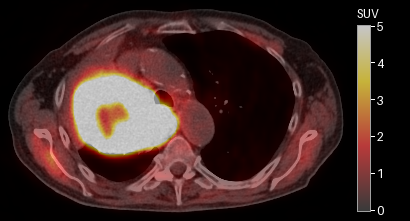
FDG PET/CT, transverse slice; fused image.
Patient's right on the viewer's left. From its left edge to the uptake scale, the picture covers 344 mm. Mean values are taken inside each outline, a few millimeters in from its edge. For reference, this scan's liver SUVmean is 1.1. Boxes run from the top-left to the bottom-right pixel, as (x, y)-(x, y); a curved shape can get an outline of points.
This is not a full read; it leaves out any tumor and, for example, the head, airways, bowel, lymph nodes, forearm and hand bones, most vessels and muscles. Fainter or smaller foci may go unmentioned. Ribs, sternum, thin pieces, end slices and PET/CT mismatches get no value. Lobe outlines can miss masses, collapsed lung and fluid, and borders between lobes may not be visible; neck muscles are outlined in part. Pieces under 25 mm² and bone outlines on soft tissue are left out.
Chest.
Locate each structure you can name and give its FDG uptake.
Structures:
- Left lower lobe: (201, 136)-(277, 179); SUVmean 0.3, well below the liver
- Right lower lobe: (81, 145)-(94, 163)
- Left upper lobe: (167, 31)-(292, 143); SUVmean 0.2, well below the liver
- Right upper lobe: (88, 150)-(155, 180); SUVmean 0.4, well below the liver
- Aorta: (139, 50)-(186, 93) and (178, 99)-(214, 146); SUVmean 0.8, below the liver
- Left deep back muscles: (184, 184)-(211, 198); SUVmean 0.7
- Right deep back muscles: (142, 184)-(174, 200); SUVmean 0.6
- Left scapula: outline (309, 130) (314, 130) (316, 135) (302, 144) (296, 164) (271, 187) (272, 181) (284, 174) (294, 163) (298, 154) (300, 138)
- Right scapula: outline (35, 129) (46, 129) (49, 132) (54, 156) (67, 173) (82, 183) (88, 194) (83, 192) (82, 186) (75, 179) (61, 170) (50, 153) (49, 142) (45, 138) (37, 136) (34, 132)
- Sternum: (159, 21)-(191, 32)
- Vertebrae (parts of two levels): (161, 136)-(194, 164) and (184, 165)-(194, 178) and (158, 167)-(172, 178) and (156, 176)-(183, 204) and (145, 178)-(161, 189) and (196, 178)-(211, 187)
- Right ribs: (101, 28)-(124, 43) and (56, 82)-(64, 107) and (59, 128)-(69, 147) and (130, 156)-(160, 190) and (79, 165)-(95, 183)
- Left ribs: (227, 27)-(241, 35) and (267, 48)-(285, 64) and (293, 81)-(300, 97) and (289, 114)-(297, 133) and outline (197, 157) (212, 174) (232, 182) (249, 181) (276, 158) (278, 161) (257, 186) (230, 189) (213, 185) (196, 170) (194, 162)
An area of increased uptake lies in the chest, right of the midline, next to the right upper lobe, covering (71, 71)-(177, 156); peak above SUV 5, the top of the scale.